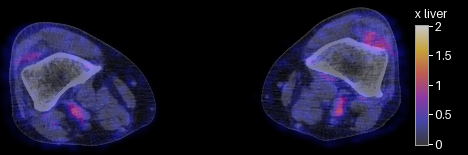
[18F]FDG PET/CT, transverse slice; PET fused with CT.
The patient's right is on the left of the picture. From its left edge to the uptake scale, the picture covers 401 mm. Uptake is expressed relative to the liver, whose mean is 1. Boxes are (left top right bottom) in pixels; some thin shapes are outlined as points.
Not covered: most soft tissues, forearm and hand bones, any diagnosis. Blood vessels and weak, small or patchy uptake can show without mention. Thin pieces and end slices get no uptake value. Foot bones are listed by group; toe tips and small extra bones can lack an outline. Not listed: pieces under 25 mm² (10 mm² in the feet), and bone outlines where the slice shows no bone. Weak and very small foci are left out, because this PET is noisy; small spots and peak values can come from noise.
Knee region.
Left femur (306 37 387 97): mean uptake 0.1 times the liver's. The right femur is at (21 52 99 111), mean uptake 0.1 times the liver's.